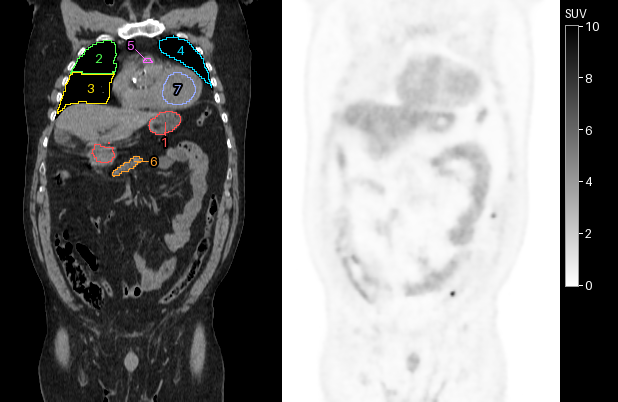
FDG PET/CT, coronal view; left: CT; right: PET, darker meaning more uptake.
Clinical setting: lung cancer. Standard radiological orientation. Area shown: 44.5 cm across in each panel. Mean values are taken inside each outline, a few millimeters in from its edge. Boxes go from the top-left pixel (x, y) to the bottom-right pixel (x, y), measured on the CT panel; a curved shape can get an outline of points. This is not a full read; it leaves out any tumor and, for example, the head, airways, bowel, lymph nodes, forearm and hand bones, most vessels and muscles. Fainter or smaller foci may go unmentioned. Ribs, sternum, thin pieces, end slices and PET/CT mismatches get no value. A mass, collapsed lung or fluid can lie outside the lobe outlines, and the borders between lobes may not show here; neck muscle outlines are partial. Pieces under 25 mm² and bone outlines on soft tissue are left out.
The plane lies in the front part of the trunk.
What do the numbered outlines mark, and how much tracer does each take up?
1: stomach with its contents, mean SUV 1.7
2: upper lobe of the right lung, mean SUV 0.6
3: middle lobe of the right lung, mean SUV 0.6
4: upper lobe of the left lung, mean SUV 0.6
5: pulmonary artery
6: pancreas
7: left ventricle, mean SUV 2.0
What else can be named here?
Gallbladder: (54, 130) to (69, 145); mean SUV 0.6
Liver: (55, 104) to (158, 143); mean SUV 2.6
Heart muscle: (149, 67) to (201, 110); mean SUV 1.4
Right atrium: (111, 70) to (134, 108); mean SUV 2.1
Right ventricle: (131, 88) to (156, 110); mean SUV 2.1
Top of the right ventricular outflow tract or start of the pulmonary artery: (143, 63) to (162, 80); mean SUV 2.1
Aorta: (126, 65) to (142, 82)
Portal or splenic vein: (100, 128) to (103, 131)
Sternum: (120, 19) to (156, 39)
Right ribs: (96, 35) to (108, 41) and (77, 49) to (84, 55) and (68, 63) to (73, 71) and (62, 77) to (67, 85) and (57, 93) to (60, 101) and (51, 112) to (55, 120) and (43, 137) to (46, 146) and (39, 163) to (44, 173)
Left ribs: (177, 33) to (186, 38) and (196, 47) to (202, 53) and (205, 63) to (211, 71) and (211, 79) to (215, 87) and (215, 95) to (218, 103) and (222, 114) to (226, 122) and (227, 140) to (230, 146) and (227, 169) to (231, 178)